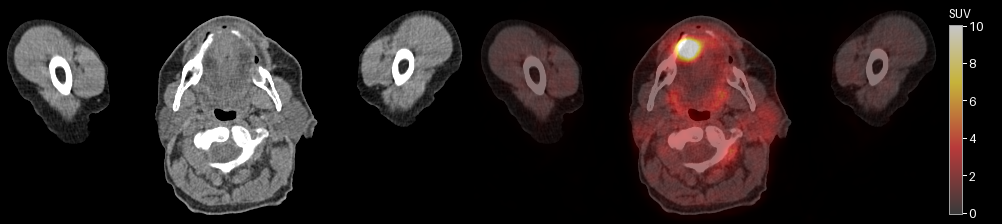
[18F]FDG PET/CT, axial view; left: CT; right: fused PET/CT.
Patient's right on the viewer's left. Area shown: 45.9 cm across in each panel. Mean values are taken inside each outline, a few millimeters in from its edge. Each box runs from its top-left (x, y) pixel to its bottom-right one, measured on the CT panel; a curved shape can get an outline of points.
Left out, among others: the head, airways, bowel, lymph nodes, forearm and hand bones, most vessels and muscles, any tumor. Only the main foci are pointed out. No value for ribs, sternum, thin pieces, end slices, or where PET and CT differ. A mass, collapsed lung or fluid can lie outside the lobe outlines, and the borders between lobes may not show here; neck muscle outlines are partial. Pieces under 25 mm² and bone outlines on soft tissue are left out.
Level of the upper cervical spine.
[{"structure": "left humerus", "location": "(392, 48) to (413, 85)", "uptake": "SUVmean 0.6"}, {"structure": "right humerus", "location": "(49, 55) to (71, 95)", "uptake": "SUVmean 0.6"}, {"structure": "cervical vertebrae (parts of two levels)", "location": "outline (234, 126) (247, 129) (251, 140) (257, 137) (257, 129) (264, 129) (268, 134) (254, 146) (244, 162) (231, 170) (212, 167) (211, 164) (230, 163) (242, 156) (243, 148) (232, 133) and (202, 128) to (228, 148) and (194, 135) to (201, 147)"}]
There is a focus of increased uptake at the level of the upper neck, over 4 cm in front of the spine, near the midline (peak above SUV 10, the top of the scale), at (192, 34) to (247, 64). A focus of increased uptake lies at the level of the upper neck, left of the midline, in front of the spine, at (229, 62) to (254, 112); peak SUV 4.5 in this picture. A focus of increased uptake lies at the level of the upper neck, left of the midline, next to the spine, at (243, 143) to (264, 167); peak SUV 4.5 in this picture. Focal uptake at the level of the upper neck, right of the midline, next to the spine, at (193, 89) to (225, 127): peak SUV 3.9 in this picture. A focus of increased uptake lies at the level of the upper neck, far left of the midline, at (288, 128) to (296, 138); peak SUV 2.9 in this picture. Focal uptake at the level of the upper neck, far left of the midline, at (285, 111) to (299, 121): peak SUV 2.8 in this picture. At the edge of a vertebra, degenerative change or muscle can take up FDG; infection, inflammation or a tumor can look the same.